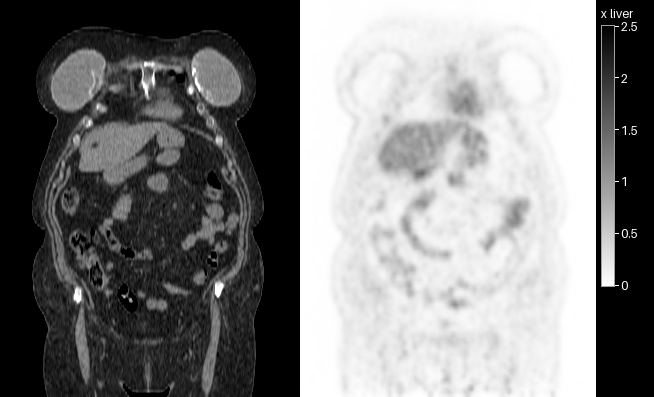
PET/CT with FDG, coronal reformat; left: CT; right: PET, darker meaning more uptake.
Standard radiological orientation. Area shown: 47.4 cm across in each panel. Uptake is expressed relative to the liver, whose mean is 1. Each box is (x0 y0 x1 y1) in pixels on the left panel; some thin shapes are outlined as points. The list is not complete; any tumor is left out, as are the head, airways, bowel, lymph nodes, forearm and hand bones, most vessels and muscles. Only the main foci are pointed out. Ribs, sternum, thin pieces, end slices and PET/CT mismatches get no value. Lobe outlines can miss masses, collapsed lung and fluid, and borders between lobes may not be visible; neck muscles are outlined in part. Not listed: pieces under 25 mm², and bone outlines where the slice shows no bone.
The plane lies in the front part of the trunk.
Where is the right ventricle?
At (150 91 181 118).
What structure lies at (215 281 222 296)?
Left ilium.
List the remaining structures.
Right rib: (83 119 90 124)
Right ilium: (74 288 80 299)
Left ribs: (190 84 191 93) and (216 138 221 140)
Left iliopsoas: (210 306 214 315)
Liver: (78 122 166 171); mean uptake on this slice 0.9 times the whole liver's mean
Sternum: (141 63 154 93)
Stomach: (103 156 148 183) and (157 125 184 146); mean uptake 0.9 times the liver's
Left upper lobe: (179 75 182 80)